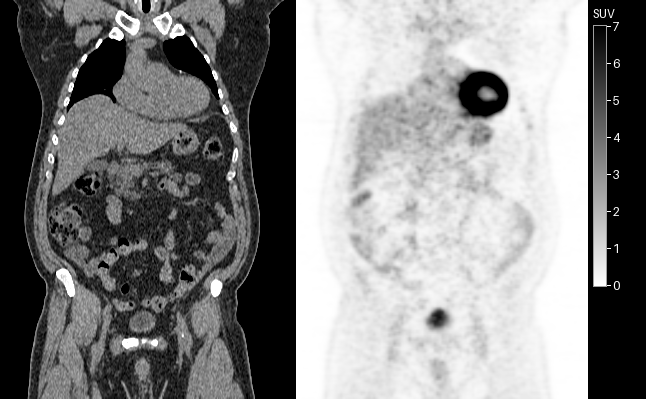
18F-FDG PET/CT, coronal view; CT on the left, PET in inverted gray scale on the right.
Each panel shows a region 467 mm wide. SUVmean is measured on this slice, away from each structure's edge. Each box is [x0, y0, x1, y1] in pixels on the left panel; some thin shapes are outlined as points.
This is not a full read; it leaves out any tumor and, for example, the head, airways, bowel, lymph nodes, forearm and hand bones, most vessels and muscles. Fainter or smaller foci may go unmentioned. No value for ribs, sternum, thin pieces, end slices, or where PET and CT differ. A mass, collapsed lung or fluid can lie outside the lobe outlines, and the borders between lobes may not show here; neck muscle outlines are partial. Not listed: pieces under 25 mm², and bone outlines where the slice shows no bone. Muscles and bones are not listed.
The plane lies in the front part of the trunk.
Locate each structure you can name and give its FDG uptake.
Urinary bladder, [129, 311, 154, 331], peak SUV 6.5 in this picture. Gallbladder [84, 159, 103, 169]: SUVmean 1.1. Liver [51, 96, 184, 196]: SUVmean 2.2. Right middle lobe [68, 79, 117, 106]: SUVmean 0.6. Left upper lobe outline 182,36 187,37 192,46 203,56 215,82 217,96 214,95 209,82 201,74 193,70 181,70 171,65 164,51 163,43 169,39: SUVmean 0.5. Right upper lobe, [77, 39, 123, 78], SUVmean 0.5. The pancreas is at [113, 163, 140, 199] and [149, 159, 173, 173], SUVmean 1.7. Stomach [171, 127, 198, 154]: SUVmean 2.4. Left thyroid lobe: [146, 9, 153, 18]. The right thyroid lobe is at [140, 13, 143, 16]. The myocardium is at [158, 75, 209, 117], above SUV 7, the top of the scale. Right atrium, [112, 75, 144, 113], SUVmean 2.0. Left ventricle [173, 81, 204, 110]: above SUV 7, the top of the scale. Right ventricle, [143, 92, 175, 119], SUVmean 2.2. Aorta [124, 49, 151, 91]: SUVmean 1.7. Left external iliac or femoral artery at outline 176,311 178,311 184,318 184,323 186,324 187,331 190,335 191,344 188,344 187,339 183,338 182,330 176,317. Right external iliac or femoral artery at [102, 303, 111, 316]. The right femoral artery is at [92, 345, 95, 349]. Left external iliac or femoral vein: [176, 324, 184, 347]. The right external iliac or femoral vein is at [96, 315, 111, 351], SUVmean 1.2. Portal and splenic vein: [130, 165, 140, 175] and [116, 142, 123, 151] and [150, 170, 158, 175]. The junction of the right ventricular outflow tract and the main pulmonary artery is at [145, 62, 173, 87], SUVmean 2.0.